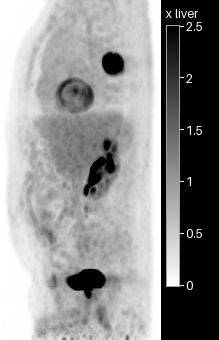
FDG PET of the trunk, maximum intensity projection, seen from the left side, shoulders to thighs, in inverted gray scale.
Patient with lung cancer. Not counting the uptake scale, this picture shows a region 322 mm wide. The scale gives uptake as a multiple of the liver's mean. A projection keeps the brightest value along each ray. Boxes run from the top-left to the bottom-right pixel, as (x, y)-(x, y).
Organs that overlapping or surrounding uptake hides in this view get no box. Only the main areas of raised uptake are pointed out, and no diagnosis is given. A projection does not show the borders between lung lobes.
Visible uptake, head to foot:
Heart: (37, 72)-(95, 125); peak uptake 2.3 times the liver's mean
Liver: (30, 112)-(125, 198); projected value about 1.2 x the liver's mean
Urinary bladder: (63, 267)-(108, 298); peak above 2.5 times the liver's mean, the top of the scale
Kidney region: (80, 134)-(123, 205); peak above 2.5 times the liver's mean, the top of the scale
There is a focus of increased uptake at the level of the chest (peak above 2.5 times the liver's mean, the top of the scale), at (101, 52)-(125, 75).